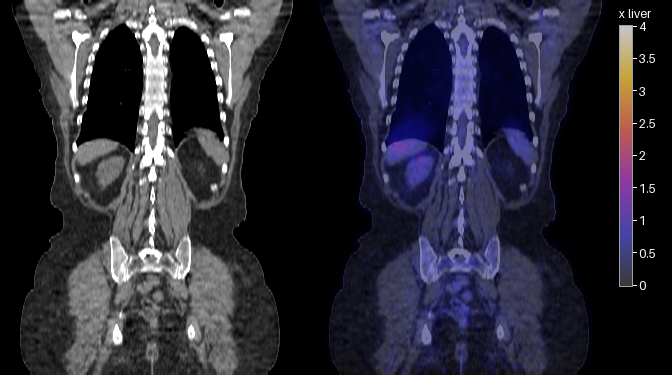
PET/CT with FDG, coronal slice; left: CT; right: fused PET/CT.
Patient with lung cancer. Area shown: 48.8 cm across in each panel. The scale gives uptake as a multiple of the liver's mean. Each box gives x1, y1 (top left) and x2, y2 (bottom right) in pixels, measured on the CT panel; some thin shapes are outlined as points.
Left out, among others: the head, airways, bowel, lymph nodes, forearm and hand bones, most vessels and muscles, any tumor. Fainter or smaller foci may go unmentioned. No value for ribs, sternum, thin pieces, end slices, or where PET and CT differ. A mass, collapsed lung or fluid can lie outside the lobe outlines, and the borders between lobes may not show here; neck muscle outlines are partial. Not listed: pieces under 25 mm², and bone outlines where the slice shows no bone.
The plane lies in the back part of the trunk.
[{"structure": "right kidney", "location": "x1=97 y1=156 x2=123 y2=186", "uptake": "mean uptake 0.9 times the liver's"}, {"structure": "liver", "location": "x1=78 y1=141 x2=117 y2=165", "uptake": "here 0.9 times the whole liver's mean"}, {"structure": "left lower lobe", "location": "x1=170 y1=31 x2=221 y2=143", "uptake": "mean uptake 0.3 times the liver's"}, {"structure": "right lower lobe", "location": "x1=88 y1=50 x2=142 y2=149 and x1=78 y1=125 x2=88 y2=143 and x1=84 y1=112 x2=96 y2=121", "uptake": "mean uptake 0.3 times the liver's"}, {"structure": "left upper lobe", "location": "x1=179 y1=28 x2=187 y2=30"}, {"structure": "right upper lobe", "location": "x1=96 y1=25 x2=138 y2=61", "uptake": "mean uptake 0.3 times the liver's"}, {"structure": "spleen", "location": "x1=197 y1=128 x2=225 y2=165", "uptake": "mean uptake 0.7 times the liver's"}, {"structure": "left deep back muscles", "location": "x1=156 y1=166 x2=188 y2=249 and x1=155 y1=0 x2=171 y2=24", "uptake": "mean uptake 0.3 times the liver's"}, {"structure": "right deep back muscles", "location": "x1=113 y1=181 x2=150 y2=249 and x1=129 y1=0 x2=147 y2=24", "uptake": "mean uptake 0.3 times the liver's"}, {"structure": "left gluteus maximus", "location": "x1=190 y1=247 x2=233 y2=374", "uptake": "mean uptake 0.2 times the liver's"}, {"structure": "right gluteus maximus", "location": "x1=68 y1=253 x2=110 y2=374", "uptake": "mean uptake 0.2 times the liver's"}, {"structure": "right gluteus medius", "location": "x1=101 y1=241 x2=109 y2=265"}, {"structure": "left ilium", "location": "x1=176 y1=234 x2=190 y2=277", "uptake": "mean uptake 0.5 times the liver's"}, {"structure": "left ischium", "location": "x1=188 y1=325 x2=194 y2=340"}, {"structure": "right ilium", "location": "x1=110 y1=237 x2=127 y2=280", "uptake": "mean uptake 0.6 times the liver's"}, {"structure": "right ischium", "location": "x1=113 y1=325 x2=121 y2=343"}, {"structure": "right hip bone", "location": "x1=119 y1=312 x2=120 y2=318"}, {"structure": "sacrum", "location": "x1=125 y1=247 x2=177 y2=280", "uptake": "mean uptake 0.6 times the liver's"}, {"structure": "left clavicle", "location": "x1=224 y1=16 x2=227 y2=18"}, {"structure": "right clavicle", "location": "x1=75 y1=12 x2=83 y2=18"}, {"structure": "left scapula", "location": "outline 227,31 232,31 232,40 229,47 230,50 230,68 231,69 231,77 230,78 231,96 229,102 227,102 227,97 228,96 228,78 230,71 230,56 229,55 229,50 227,49 226,44 222,43 222,41 220,40 220,34 226,34 and x1=234 y1=9 x2=248 y2=18", "uptake": "mean uptake 0.3 times the liver's"}, {"structure": "right scapula", "location": "outline 72,31 88,34 86,40 79,44 76,53 75,96 77,105 73,105 71,96 70,78 76,49 72,40 and x1=55 y1=9 x2=70 y2=18", "uptake": "mean uptake 0.3 times the liver's"}, {"structure": "vertebrae (parts of 17 levels)", "location": "x1=149 y1=6 x2=153 y2=15 and x1=148 y1=16 x2=156 y2=24 and x1=165 y1=19 x2=171 y2=27 and x1=135 y1=22 x2=141 y2=27 and x1=143 y1=25 x2=163 y2=33 and x1=142 y1=34 x2=149 y2=40 and x1=158 y1=34 x2=166 y2=40 and x1=146 y1=44 x2=153 y2=58 and x1=157 y1=44 x2=161 y2=58 and x1=146 y1=62 x2=164 y2=71 and x1=146 y1=72 x2=163 y2=83 and x1=145 y1=84 x2=164 y2=96 and x1=144 y1=97 x2=163 y2=108 and x1=144 y1=109 x2=150 y2=118 and x1=157 y1=109 x2=162 y2=118 and x1=143 y1=122 x2=147 y2=133 and x1=158 y1=122 x2=164 y2=136 and x1=141 y1=137 x2=164 y2=165 and x1=140 y1=156 x2=144 y2=168 and x1=161 y1=159 x2=164 y2=165 and x1=148 y1=166 x2=156 y2=180 and x1=140 y1=178 x2=142 y2=183 and x1=151 y1=187 x2=154 y2=202 and x1=148 y1=209 x2=154 y2=221 and x1=149 y1=222 x2=153 y2=233 and x1=149 y1=237 x2=153 y2=243", "uptake": "mean uptake 0.7 times the liver's"}, {"structure": "right ribs", "location": "x1=127 y1=22 x2=134 y2=27 and x1=101 y1=28 x2=107 y2=36 and x1=136 y1=31 x2=140 y2=36 and x1=93 y1=44 x2=97 y2=52 and x1=140 y1=44 x2=144 y2=49 and x1=143 y1=53 x2=145 y2=61 and x1=89 y1=56 x2=93 y2=61 and x1=86 y1=66 x2=91 y2=74 and x1=84 y1=81 x2=88 y2=86 and x1=83 y1=97 x2=87 y2=105 and x1=140 y1=106 x2=143 y2=115 and x1=78 y1=116 x2=81 y2=124 and x1=72 y1=141 x2=76 y2=152 and x1=135 y1=147 x2=139 y2=152 and x1=75 y1=175 x2=77 y2=183"}, {"structure": "left ribs", "location": "x1=173 y1=19 x2=195 y2=27 and x1=167 y1=31 x2=172 y2=36 and x1=202 y1=34 x2=208 y2=43 and x1=164 y1=44 x2=168 y2=49 and x1=208 y1=50 x2=213 y2=55 and x1=164 y1=56 x2=166 y2=65 and x1=211 y1=62 x2=216 y2=71 and x1=165 y1=69 x2=166 y2=74 and x1=216 y1=75 x2=221 y2=86 and x1=218 y1=94 x2=222 y2=102 and x1=165 y1=109 x2=168 y2=115 and x1=221 y1=112 x2=225 y2=121 and x1=166 y1=125 x2=170 y2=133 and x1=225 y1=137 x2=228 y2=146 and x1=167 y1=147 x2=172 y2=155 and x1=222 y1=166 x2=226 y2=174 and x1=211 y1=184 x2=215 y2=190"}]